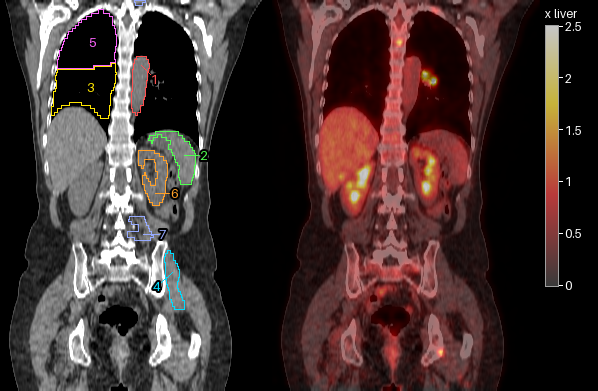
18F-FDG PET/CT, coronal view; left: CT; right: fused PET/CT.
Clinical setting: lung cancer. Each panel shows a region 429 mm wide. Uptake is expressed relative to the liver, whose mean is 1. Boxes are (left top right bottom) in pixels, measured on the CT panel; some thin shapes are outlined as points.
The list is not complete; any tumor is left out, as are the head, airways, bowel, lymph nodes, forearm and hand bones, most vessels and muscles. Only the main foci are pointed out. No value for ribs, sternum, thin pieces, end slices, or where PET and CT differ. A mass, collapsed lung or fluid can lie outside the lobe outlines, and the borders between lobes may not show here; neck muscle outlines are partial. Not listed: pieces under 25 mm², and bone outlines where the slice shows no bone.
The plane lies in the middle of the trunk.
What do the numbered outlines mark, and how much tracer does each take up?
1: aorta, mean uptake 0.7 times the liver's
2: spleen, mean uptake 0.7 times the liver's
3: right lower lobe, mean uptake 0.2 times the liver's
4: left gluteus medius, mean uptake 0.3 times the liver's
5: right upper lobe, mean uptake 0.2 times the liver's
6: left kidney, mean uptake 1.4 times the liver's
7: left deep back muscles
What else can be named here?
Right kidney: (68 163 102 215); mean uptake 1.7 times the liver's
Liver: (47 106 106 193); here 1.0 times the whole liver's mean
Left lower lobe: (134 72 197 143); mean uptake 0.2 times the liver's
Left upper lobe: (134 13 197 90); mean uptake 0.1 times the liver's
Stomach: (153 135 165 143)
Right deep back muscles: (86 213 110 246) and (109 0 121 5); mean uptake 0.3 times the liver's
Left gluteus maximus: (185 278 209 337) and (193 382 197 390); mean uptake 0.2 times the liver's
Right gluteus maximus: (31 275 63 390); mean uptake 0.2 times the liver's
Right gluteus medius: (64 253 74 299); mean uptake 0.3 times the liver's
Left ilium: (149 241 167 296); mean uptake 0.5 times the liver's
Left hip bone: (149 313 170 365); mean uptake 0.5 times the liver's
Right ilium: (72 244 88 296); mean uptake 0.5 times the liver's
Right ischium: (69 319 90 365); mean uptake 0.4 times the liver's
Sacrum: (86 256 150 290); mean uptake 0.6 times the liver's
Left clavicle: (182 0 189 2)
Right clavicle: (64 0 77 8)
Left femur: (189 335 200 359)
Left humerus: (209 0 212 8)
Right humerus: (33 0 52 15); mean uptake 0.1 times the liver's
Left scapula: outline 194,16 199,16 202,19 205,33 210,34 210,55 207,55 201,28 193,21
Right scapula: outline 53,3 54,6 69,6 69,18 66,21 59,21 55,27 51,28 41,59 39,87 37,87 37,75 40,68 42,49 40,16 47,16; mean uptake 0.3 times the liver's
Vertebrae (parts of 18 levels): (125 0 130 2) and (122 3 133 8) and (108 3 124 15) and (130 3 146 18) and (118 19 134 37) and (118 38 133 49) and (119 50 132 65) and (119 66 129 74) and (117 75 129 87) and (115 88 128 102) and (113 103 128 115) and (109 116 132 130) and (108 131 133 146) and (108 150 132 165) and (110 169 115 180) and (127 169 131 180) and (100 185 141 212) and (106 203 110 212) and (129 206 132 212) and (114 213 124 227) and (112 231 129 246) and (106 241 110 246) and (103 241 105 246) and (130 241 134 246) and (104 247 129 255); mean uptake 0.8 times the liver's
Right ribs: (96 3 107 8) and (78 9 94 21) and (113 22 116 24) and (60 34 65 43) and (54 50 58 58) and (52 66 55 74) and (51 81 54 90) and (48 97 52 105) and (47 116 50 124) and (43 135 46 146) and (45 163 47 171)
Left ribs: (148 6 172 18) and (137 22 140 27) and (184 28 189 33) and (193 41 197 49) and (195 56 199 65) and (196 72 200 83) and (197 91 200 102) and (196 113 200 121) and (199 138 202 149) and (196 166 198 177)
Increased uptake in or close to the left kidney lies at (151 181 157 190), (154 169 157 174) and (157 160 161 162); highest among them: peak above 2.5 times the liver's mean, the top of the scale. Increased uptake in or close to the right kidney lies at (79 191 86 199) and (86 169 96 187); highest among them: peak above 2.5 times the liver's mean, the top of the scale.
Focal uptake in the left lung field, in or next to the left lower lobe, at (150 72 164 83): peak above 2.5 times the liver's mean, the top of the scale.